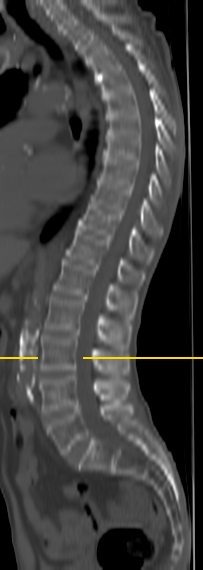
Sagittal CT along the spine; the yellow line, broken over the vertebra, marks the level of the next picture.
The line runs through the body of L3.
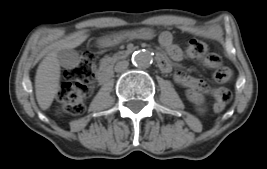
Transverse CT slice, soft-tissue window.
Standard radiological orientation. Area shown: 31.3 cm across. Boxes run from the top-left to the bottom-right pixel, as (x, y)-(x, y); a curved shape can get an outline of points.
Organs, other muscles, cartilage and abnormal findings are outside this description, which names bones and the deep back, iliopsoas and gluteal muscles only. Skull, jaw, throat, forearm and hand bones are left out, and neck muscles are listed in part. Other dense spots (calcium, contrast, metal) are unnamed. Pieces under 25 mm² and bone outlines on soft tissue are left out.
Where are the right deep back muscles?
At (80, 119)-(131, 151).
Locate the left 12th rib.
At (224, 111)-(232, 118).
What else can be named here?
Left psoas: (157, 79)-(181, 107)
Left deep back muscles: (142, 117)-(191, 151)
L3 vertebra: outline (129, 71) (146, 73) (153, 82) (152, 100) (161, 107) (179, 113) (175, 115) (152, 109) (150, 115) (138, 121) (136, 145) (134, 124) (130, 117) (121, 116) (117, 109) (94, 115) (108, 111) (119, 103) (116, 85) (119, 78)
Right psoas: (91, 81)-(111, 109)